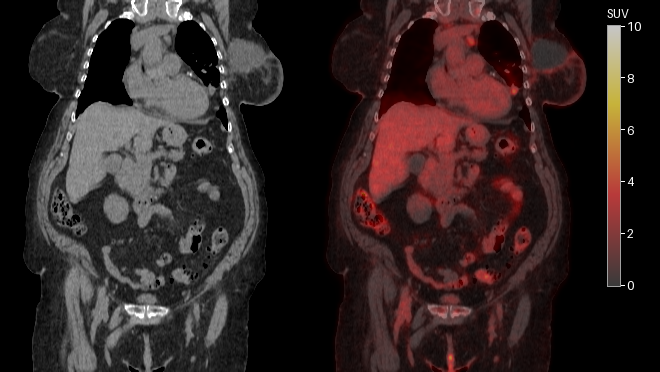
PET/CT with FDG, coronal reformat; CT on the left, PET fused with CT on the right.
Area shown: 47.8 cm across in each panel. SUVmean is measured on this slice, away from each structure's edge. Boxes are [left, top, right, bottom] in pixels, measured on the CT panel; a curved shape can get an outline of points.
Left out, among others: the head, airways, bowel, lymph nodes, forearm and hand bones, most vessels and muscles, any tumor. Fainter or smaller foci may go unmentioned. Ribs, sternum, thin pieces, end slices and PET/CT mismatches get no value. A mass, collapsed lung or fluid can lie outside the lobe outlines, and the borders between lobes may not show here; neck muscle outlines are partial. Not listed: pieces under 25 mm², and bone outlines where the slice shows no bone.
The plane lies in the middle of the trunk.
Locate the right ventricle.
At [147, 88, 159, 108].
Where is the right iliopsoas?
At [79, 277, 92, 299].
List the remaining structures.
Liver: [65, 102, 169, 203]; SUVmean 2.9
Left clavicle: [165, 0, 180, 17]; SUVmean 1.5
Right lower lobe: [76, 93, 98, 115] and [103, 97, 131, 103]
Right kidney: [103, 195, 127, 224]
Left femoral artery: [194, 302, 199, 317]
Left thyroid lobe: [156, 0, 163, 1]
Right femoral artery: [94, 288, 105, 313]
Left upper lobe: [175, 21, 218, 85]; SUVmean 0.7
Left lower lobe: [217, 109, 227, 127]
Left ribs: [183, 12, 191, 20] and [200, 25, 204, 31] and [211, 39, 216, 45] and [217, 53, 221, 59] and [219, 67, 223, 73] and [220, 82, 225, 88] and [223, 98, 227, 106] and [228, 123, 230, 131]
Right thyroid lobe: [151, 0, 155, 1]
Right ribs: [119, 12, 131, 18] and [105, 21, 109, 29] and [93, 35, 96, 41] and [87, 49, 91, 55] and [83, 61, 87, 67] and [81, 75, 85, 81] and [75, 89, 79, 97] and [71, 112, 73, 122] and [67, 132, 70, 139]
Right femoral vein: [100, 297, 108, 313]
Aorta: [142, 37, 164, 81]; SUVmean 2.0
Urinary bladder: [137, 295, 155, 304]; peak SUV 2.0 in this picture
Gallbladder: [106, 156, 119, 173]; SUVmean 0.6
Right middle lobe: [82, 65, 127, 99]; SUVmean 0.6
Portal and splenic vein: [134, 151, 162, 160] and [124, 142, 129, 148]
Right upper lobe: [88, 19, 133, 67]; SUVmean 0.5
Stomach: [162, 123, 186, 146]; SUVmean 2.3
Pancreas: [130, 160, 150, 194] and [146, 149, 183, 160]; SUVmean 1.8
Left pubic bone near the pubic tubercle: [147, 305, 166, 317]; SUVmean 1.8
Right clavicle: [131, 0, 146, 15]; SUVmean 1.3
Main pulmonary artery: [162, 54, 179, 76]; SUVmean 2.2
Right pubic bone near the pubic tubercle: [124, 305, 144, 318]; SUVmean 1.7
Right atrium: [122, 61, 153, 103]; SUVmean 1.7
Myocardium: outline 177,74 191,77 202,86 206,93 208,106 204,113 194,120 181,120 173,117 159,106 158,89 161,89 166,95 171,108 184,116 195,114 203,106 203,98 198,89 189,81 181,81 177,85 171,85 168,79; SUVmean 1.9
Left ventricle: [160, 81, 202, 115]; SUVmean 2.4
Focal uptake in the chest, left of the midline, next to the myocardium and the left upper lobe, at [209, 89, 211, 92]: peak SUV 4.5 in this picture.
There is also increased uptake at [59, 193, 61, 196] (peak SUV 4.8 in this picture), outside the named organs.